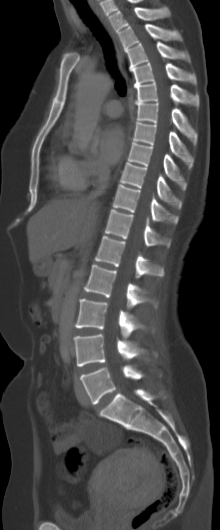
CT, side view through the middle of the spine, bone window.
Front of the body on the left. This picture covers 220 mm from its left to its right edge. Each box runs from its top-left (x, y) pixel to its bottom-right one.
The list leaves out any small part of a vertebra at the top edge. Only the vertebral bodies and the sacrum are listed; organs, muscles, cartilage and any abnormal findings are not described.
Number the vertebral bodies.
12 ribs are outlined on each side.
Levels are numbered from the top of the neck down, with 7 cervical, then 12 thoracic (whether or not they carry ribs), then lumbar. Counted this way, this spine has four lumbar vertebrae, the last being L4. Other ways of numbering can give other names.
Vertebral levels from the top down:
- C7: (102, 0) to (113, 11) (only partly shown)
- T1: (110, 13) to (125, 29)
- T2: (120, 28) to (136, 46)
- T3: (128, 47) to (145, 65)
- T4: (134, 65) to (153, 82)
- T5: (137, 85) to (155, 102)
- T6: (137, 104) to (157, 121)
- T7: (134, 124) to (155, 142)
- T8: (129, 145) to (152, 163)
- T9: (122, 165) to (145, 185)
- T10: (114, 187) to (139, 210)
- T11: (107, 212) to (131, 235)
- T12: (97, 239) to (122, 264)
- L1: (86, 266) to (114, 294)
- L2: (77, 301) to (106, 327)
- L3: (75, 335) to (103, 364)
- L4: (82, 369) to (113, 401)
- Sacrum and coccyx: (100, 389) to (191, 519)